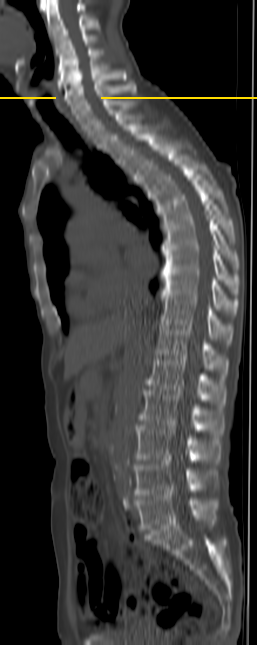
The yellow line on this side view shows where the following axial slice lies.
The line runs through the body of C7.
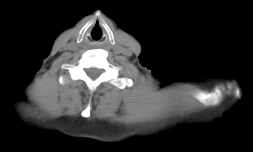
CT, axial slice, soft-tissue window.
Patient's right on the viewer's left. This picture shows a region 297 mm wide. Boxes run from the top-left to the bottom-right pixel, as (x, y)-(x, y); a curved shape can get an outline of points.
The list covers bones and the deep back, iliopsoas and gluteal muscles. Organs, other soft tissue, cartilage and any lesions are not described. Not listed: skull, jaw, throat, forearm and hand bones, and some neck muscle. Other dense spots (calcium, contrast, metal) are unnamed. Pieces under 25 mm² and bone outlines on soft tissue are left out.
| Structure | Location |
|---|---|
| part of C6 | (89, 50)-(102, 52) |
| C7 | (62, 51)-(120, 90) |
| part of T1 | (111, 76)-(124, 88) and (60, 76)-(69, 84) and (82, 106)-(89, 116) |
| left rib 1 | (126, 80)-(131, 84) |
| left clavicle | (199, 92)-(217, 99) |
| left paraspinal muscles | (96, 86)-(119, 115) |
| right paraspinal muscles | (62, 83)-(83, 109) |